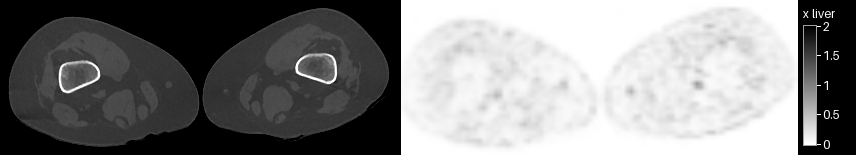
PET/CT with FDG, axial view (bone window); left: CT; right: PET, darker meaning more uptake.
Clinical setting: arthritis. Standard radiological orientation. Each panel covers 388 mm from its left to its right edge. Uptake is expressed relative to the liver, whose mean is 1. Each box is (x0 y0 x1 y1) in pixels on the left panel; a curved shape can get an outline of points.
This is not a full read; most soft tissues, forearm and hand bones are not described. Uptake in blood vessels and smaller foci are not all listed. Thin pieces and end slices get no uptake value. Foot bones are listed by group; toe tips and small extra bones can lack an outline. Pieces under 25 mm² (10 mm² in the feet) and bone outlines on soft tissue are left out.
The slice passes through the thighs.
| Structure | Location | Uptake |
|---|---|---|
| left femur | (295 52 337 84) | mean uptake 0.1 times the liver's |
| right femur | (57 59 101 93) | mean uptake 0.1 times the liver's |